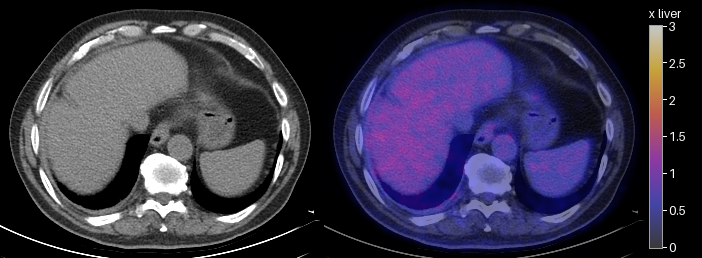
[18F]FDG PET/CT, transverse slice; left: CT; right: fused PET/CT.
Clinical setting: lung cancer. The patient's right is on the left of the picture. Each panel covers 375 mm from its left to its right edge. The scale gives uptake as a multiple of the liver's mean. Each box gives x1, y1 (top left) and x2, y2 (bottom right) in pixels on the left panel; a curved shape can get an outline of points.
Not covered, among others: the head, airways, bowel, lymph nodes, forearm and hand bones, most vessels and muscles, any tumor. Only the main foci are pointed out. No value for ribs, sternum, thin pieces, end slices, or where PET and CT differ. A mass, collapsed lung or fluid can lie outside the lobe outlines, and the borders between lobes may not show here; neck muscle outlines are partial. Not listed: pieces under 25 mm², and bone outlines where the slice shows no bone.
Lower chest and upper abdomen.
| Structure | Location | Uptake |
|---|---|---|
| liver | x1=43 y1=41 x2=186 y2=192 | here 0.9 times the whole liver's mean |
| left lower lobe | outline 193,170 197,180 207,191 225,199 243,198 254,193 271,172 272,178 263,194 241,210 215,212 202,206 194,197 and x1=278 y1=141 x2=281 y2=151 | mean uptake 0.4 times the liver's |
| right lower lobe | outline 137,135 146,135 149,139 141,158 136,160 139,162 134,170 137,175 131,189 120,203 95,203 99,193 119,174 129,141 and outline 59,184 77,194 74,197 74,201 79,205 93,207 98,210 104,206 110,208 109,210 101,211 87,210 66,197 60,189 | mean uptake 0.5 times the liver's |
| spleen | x1=200 y1=140 x2=265 y2=195 | mean uptake 0.7 times the liver's |
| stomach | x1=198 y1=103 x2=234 y2=147 | mean uptake 0.6 times the liver's |
| myocardium | x1=200 y1=93 x2=210 y2=102 | - |
| aorta | x1=168 y1=134 x2=192 y2=160 | mean uptake 0.7 times the liver's |
| inferior vena cava | x1=127 y1=111 x2=149 y2=130 | mean uptake 0.6 times the liver's |
| left deep back muscles | x1=168 y1=214 x2=211 y2=234 | mean uptake 0.4 times the liver's |
| right deep back muscles | x1=115 y1=212 x2=158 y2=233 | mean uptake 0.4 times the liver's |
| sternum | x1=160 y1=26 x2=165 y2=32 | - |
| vertebrae (parts of two levels) | x1=144 y1=156 x2=185 y2=194 and x1=136 y1=200 x2=186 y2=216 | - |
| right ribs | x1=36 y1=81 x2=50 y2=111 and x1=32 y1=128 x2=37 y2=152 and x1=40 y1=171 x2=59 y2=203 and x1=87 y1=214 x2=119 y2=225 | - |
| left ribs | x1=251 y1=59 x2=262 y2=67 and x1=273 y1=84 x2=286 y2=105 and x1=282 y1=120 x2=288 y2=139 and x1=274 y1=156 x2=282 y2=180 and outline 253,205 255,205 253,209 237,221 227,222 217,220 217,218 235,215 | - |